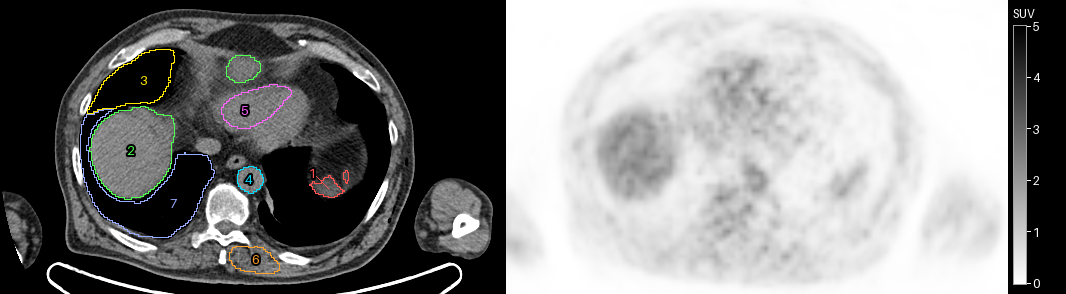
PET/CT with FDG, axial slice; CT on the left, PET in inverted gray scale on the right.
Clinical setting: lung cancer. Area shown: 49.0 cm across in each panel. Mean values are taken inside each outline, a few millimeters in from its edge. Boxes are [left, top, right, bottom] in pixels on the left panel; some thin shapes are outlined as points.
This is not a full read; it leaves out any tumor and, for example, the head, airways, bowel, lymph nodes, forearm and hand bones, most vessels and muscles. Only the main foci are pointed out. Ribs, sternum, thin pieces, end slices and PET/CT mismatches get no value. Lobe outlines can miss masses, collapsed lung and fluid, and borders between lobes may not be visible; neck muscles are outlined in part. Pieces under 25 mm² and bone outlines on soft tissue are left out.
Lower chest and upper abdomen.
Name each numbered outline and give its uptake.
1: spleen
2: liver, SUVmean about 1.9
3: right middle lobe, SUVmean about 0.2, well below the liver
4: aorta, SUVmean about 1.8, similar to the liver
5: right ventricle, SUVmean about 1.4, below the liver
6: left deep back muscles, SUVmean about 0.9
7: right lower lobe, SUVmean about 0.4, well below the liver
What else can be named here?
Left lower lobe: [258, 121, 390, 248]; SUVmean about 0.4, well below the liver
Left upper lobe: [323, 64, 385, 120]; SUVmean about 0.2, well below the liver
Myocardium: [258, 92, 310, 146]; SUVmean about 0.8, below the liver
Inferior vena cava: [195, 138, 220, 154]; SUVmean about 1.2, below the liver
Right deep back muscles: [161, 243, 217, 265]; SUVmean about 0.9
Left humerus: [452, 214, 478, 237]; SUVmean about 0.4
Vertebrae (parts of two levels): [206, 184, 248, 225] and [194, 227, 248, 246] and [220, 251, 225, 263]; SUVmean about 1.4
Right ribs: [109, 49, 130, 66] and [80, 94, 91, 113] and [72, 146, 80, 180] and outline 109,227 141,243 150,244 154,248 137,250 133,246 121,242 111,233
Left ribs: [359, 70, 379, 89] and [389, 120, 396, 142] and [368, 180, 388, 219] and [278, 253, 310, 263]